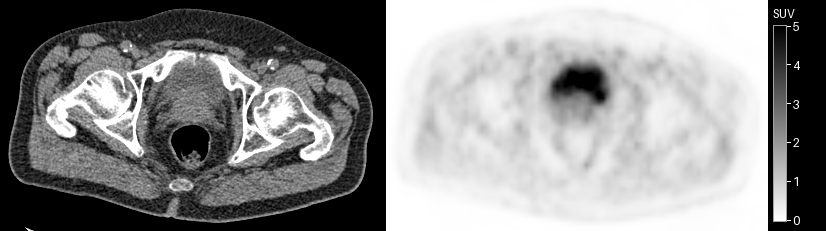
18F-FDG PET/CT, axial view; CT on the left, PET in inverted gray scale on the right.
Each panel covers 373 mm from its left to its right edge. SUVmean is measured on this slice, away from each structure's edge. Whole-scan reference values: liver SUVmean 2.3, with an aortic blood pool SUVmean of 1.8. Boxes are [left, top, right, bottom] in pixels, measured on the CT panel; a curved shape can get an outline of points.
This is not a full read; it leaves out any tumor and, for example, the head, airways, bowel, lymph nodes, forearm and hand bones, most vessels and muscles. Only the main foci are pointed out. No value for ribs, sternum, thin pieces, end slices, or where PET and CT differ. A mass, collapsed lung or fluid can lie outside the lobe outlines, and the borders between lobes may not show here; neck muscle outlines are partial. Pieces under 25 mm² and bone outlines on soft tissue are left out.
The slice passes through the pelvis.
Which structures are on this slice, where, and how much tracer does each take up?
Urinary bladder [164, 65, 223, 105]: peak over SUV 5, where the scale ends. Left femoral artery: [268, 58, 279, 69]. Right femoral artery: [120, 41, 131, 51]. Left femoral vein: [255, 61, 267, 72]. Right femoral vein: [131, 47, 140, 57]. Left gluteus maximus [203, 156, 342, 205]: SUVmean about 0.7. Right gluteus maximus [32, 132, 156, 197]: SUVmean about 0.6. Left iliopsoas, [271, 66, 308, 89], SUVmean about 0.9. Right iliopsoas, [92, 47, 123, 66], SUVmean about 0.8. The left hip bone is at outline 201,53 225,56 231,66 260,86 260,91 248,104 248,114 252,119 254,116 263,129 279,138 282,141 279,145 255,152 240,162 229,163 243,137 243,99 236,89 226,88 214,67 200,57, SUVmean about 1.1. Right hip bone, outline 168,50 184,50 193,53 193,57 178,61 170,74 162,80 149,81 144,87 136,118 136,138 142,154 137,155 103,131 95,119 116,115 126,108 129,101 131,104 137,93 128,72 148,66, SUVmean about 0.9. Coccyx or lowest sacrum at [171, 178, 188, 189]. Left femur [254, 87, 333, 159]: SUVmean about 0.5. The right femur is at [46, 70, 131, 136], SUVmean about 0.5.